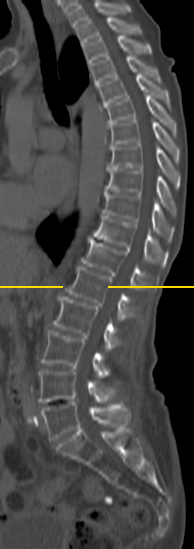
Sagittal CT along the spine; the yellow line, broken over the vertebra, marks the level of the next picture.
The line crosses the L1 vertebral body.
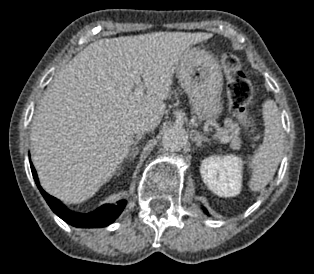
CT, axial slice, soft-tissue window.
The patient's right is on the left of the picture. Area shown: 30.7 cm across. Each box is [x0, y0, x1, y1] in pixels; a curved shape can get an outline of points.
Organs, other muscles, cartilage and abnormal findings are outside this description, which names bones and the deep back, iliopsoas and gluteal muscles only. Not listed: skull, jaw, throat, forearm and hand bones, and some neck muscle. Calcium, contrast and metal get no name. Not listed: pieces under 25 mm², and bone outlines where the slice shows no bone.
On this slice:
- Part of T12: outline 147,216 154,216 158,222 161,219 168,220 171,217 174,222 174,224 164,226 158,237 158,245 153,245 156,231 148,222 144,221
- L1 vertebra: [138, 154, 189, 227]
- Left 8th rib: [266, 73, 277, 90]
- Left 9th rib: [282, 111, 289, 130]
- Left 10th rib: [278, 157, 286, 181]
- Left 11th rib: [246, 200, 260, 216]
- Left 12th rib: [207, 220, 223, 225]
- Right 8th rib: [41, 68, 54, 84]
- Right 9th rib: [25, 102, 32, 124]
- Right 10th rib: [24, 156, 32, 184]
- Right 11th rib: [53, 214, 69, 230]
- Right 12th rib: [107, 223, 117, 230]
- Left deep back muscles: [164, 220, 224, 249]
- Right deep back muscles: [87, 223, 151, 250]
- Left psoas: [189, 183, 192, 195]